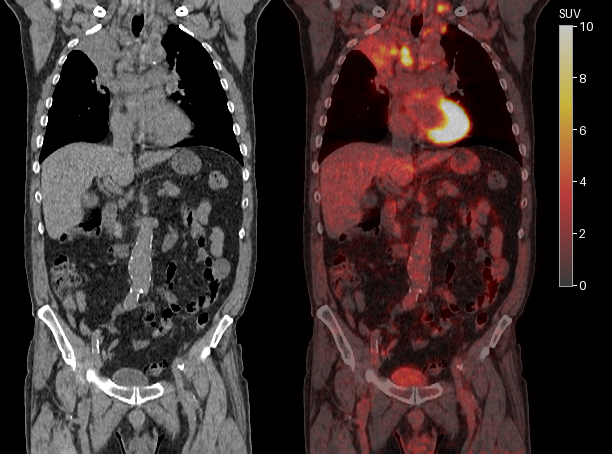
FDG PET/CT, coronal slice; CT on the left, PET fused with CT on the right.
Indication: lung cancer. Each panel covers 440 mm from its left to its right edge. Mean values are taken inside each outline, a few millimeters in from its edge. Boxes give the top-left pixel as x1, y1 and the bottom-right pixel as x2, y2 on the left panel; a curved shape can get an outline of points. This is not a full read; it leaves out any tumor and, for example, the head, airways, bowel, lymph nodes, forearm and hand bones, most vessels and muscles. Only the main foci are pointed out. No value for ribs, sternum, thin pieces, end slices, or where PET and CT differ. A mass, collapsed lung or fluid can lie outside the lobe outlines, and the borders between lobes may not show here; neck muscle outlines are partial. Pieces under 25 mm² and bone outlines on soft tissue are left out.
The plane lies in the middle of the trunk.
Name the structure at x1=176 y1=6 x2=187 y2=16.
Left clavicle, SUVmean 0.4.
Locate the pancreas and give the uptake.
At x1=163 y1=182 x2=179 y2=196 and x1=114 y1=221 x2=122 y2=237; SUVmean 1.9.
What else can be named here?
Right gluteus medius: x1=34 y1=340 x2=43 y2=370; SUVmean 0.7
Left common iliac artery: x1=141 y1=285 x2=147 y2=294
Gallbladder: x1=82 y1=193 x2=92 y2=205
Aorta: x1=128 y1=219 x2=152 y2=286 and x1=141 y1=47 x2=165 y2=63; SUVmean 2.0
Right ilium: outline 45,304 52,311 56,322 72,349 75,360 73,369 71,365 65,363 49,326 38,316 37,311; SUVmean 0.7
Stomach: x1=170 y1=150 x2=201 y2=173; SUVmean 2.0
Left gluteus minimus: x1=222 y1=332 x2=226 y2=339
Inferior vena cava: x1=111 y1=133 x2=132 y2=157; SUVmean 0.8
Left ribs: x1=179 y1=24 x2=192 y2=37 and x1=202 y1=43 x2=210 y2=50 and x1=213 y1=62 x2=220 y2=68 and x1=221 y1=79 x2=226 y2=89 and x1=227 y1=101 x2=233 y2=112 and x1=233 y1=124 x2=239 y2=134 and x1=240 y1=144 x2=245 y2=155 and x1=243 y1=169 x2=247 y2=179 and x1=242 y1=197 x2=247 y2=207 and x1=240 y1=229 x2=243 y2=237
Left ventricle: x1=149 y1=109 x2=182 y2=138; SUVmean 9.7
Left pubic bone: x1=136 y1=383 x2=163 y2=404; SUVmean 1.3
Right iliopsoas: x1=60 y1=323 x2=92 y2=370 and x1=59 y1=388 x2=75 y2=410; SUVmean 0.8
Left thyroid lobe: x1=145 y1=4 x2=153 y2=23
Left atrium: x1=125 y1=94 x2=162 y2=132; SUVmean 2.6
Left external iliac or femoral vein: x1=172 y1=360 x2=186 y2=399; SUVmean 1.7
Right hip bone: outline 87,370 92,370 101,381 109,379 115,385 133,388 133,404 108,395 92,382 87,382 86,380 83,384 82,381; SUVmean 1.2
Right middle lobe: x1=56 y1=66 x2=108 y2=106; SUVmean 0.6
Right clavicle: x1=93 y1=6 x2=104 y2=16; SUVmean 0.6
Right ribs: x1=86 y1=24 x2=100 y2=35 and x1=68 y1=39 x2=77 y2=46 and x1=59 y1=56 x2=66 y2=63 and x1=52 y1=75 x2=59 y2=83 and x1=46 y1=98 x2=51 y2=108 and x1=41 y1=116 x2=47 y2=125 and x1=37 y1=135 x2=42 y2=147 and x1=34 y1=161 x2=38 y2=172 and x1=35 y1=191 x2=40 y2=202 and x1=38 y1=223 x2=41 y2=232
Right gluteus minimus: x1=44 y1=325 x2=55 y2=369; SUVmean 0.7
Left external iliac or femoral artery: x1=175 y1=356 x2=183 y2=369
Urinary bladder: x1=112 y1=368 x2=147 y2=385; peak SUV 4.2 in this picture
Portal and splenic vein: x1=98 y1=176 x2=122 y2=194 and x1=156 y1=189 x2=163 y2=194; SUVmean 1.4
Left ilium: outline 225,313 231,317 231,324 224,328 217,344 211,346 209,354 202,359 202,351 209,346 213,339 213,334; SUVmean 0.8
Myocardium: outline 165,103 176,105 187,114 191,122 188,138 174,145 156,145 149,142 147,138 147,135 151,135 156,139 171,139 176,137 182,130 183,124 180,118 176,113 164,110 163,105; above SUV 10, the top of the scale
Left upper lobe: x1=161 y1=26 x2=227 y2=125; SUVmean 0.5
Left lower lobe: x1=175 y1=111 x2=241 y2=164; SUVmean 0.3
Right thyroid lobe: x1=127 y1=13 x2=130 y2=20
Right upper lobe: x1=62 y1=53 x2=92 y2=70; SUVmean 0.4
Pulmonary artery: x1=119 y1=69 x2=164 y2=91; SUVmean 1.7
Liver: x1=41 y1=143 x2=174 y2=237; SUVmean 2.3
Right lower lobe: x1=40 y1=86 x2=107 y2=162; SUVmean 0.3
Left iliopsoas: x1=184 y1=325 x2=216 y2=397; SUVmean 0.9
Right humerus: x1=51 y1=0 x2=59 y2=8
Right iliac artery: x1=92 y1=330 x2=99 y2=357
Right atrium: x1=109 y1=107 x2=136 y2=138; SUVmean 2.0
Left femoral artery: x1=187 y1=390 x2=193 y2=400
Right common iliac artery: x1=123 y1=287 x2=140 y2=307; SUVmean 2.1
Right external iliac or femoral vein: x1=95 y1=356 x2=100 y2=370
On PET there is increased uptake at x1=119 y1=379 x2=123 y2=382 and x1=130 y1=375 x2=134 y2=380, in or next to the urinary bladder (brightest of these: peak SUV 4.2 in this picture).
Increased uptake in the chest, right of the midline covers x1=82 y1=36 x2=135 y2=68 (peak above SUV 10, the top of the scale). Focal uptake in the lower neck, left of the midline, at x1=156 y1=4 x2=169 y2=12: peak SUV 8.3 in this picture. Focal uptake in the chest, left of the midline, next to the left upper lobe, at x1=161 y1=24 x2=167 y2=33: peak SUV 5.6 in this picture. Focal uptake in the chest, near the midline, at x1=143 y1=28 x2=153 y2=37: peak SUV 5.4 in this picture. A focus of increased uptake lies in the chest, left of the midline, at x1=161 y1=94 x2=165 y2=97; peak SUV 5.1 in this picture. A focus of increased uptake lies in the chest, near the midline, next to the aorta, at x1=140 y1=60 x2=148 y2=68; peak SUV 4.4 in this picture.